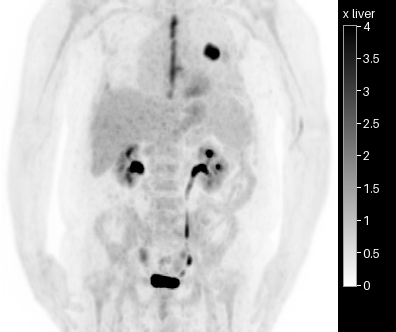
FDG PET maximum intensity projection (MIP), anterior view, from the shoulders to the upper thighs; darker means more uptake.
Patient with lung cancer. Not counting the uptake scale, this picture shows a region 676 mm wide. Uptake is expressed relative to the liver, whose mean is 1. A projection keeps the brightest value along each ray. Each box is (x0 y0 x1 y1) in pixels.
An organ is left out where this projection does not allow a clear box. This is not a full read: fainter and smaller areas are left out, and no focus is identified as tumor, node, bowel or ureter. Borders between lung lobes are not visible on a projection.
Liver, (90 85 188 180), around 1.2 on the scale as projected. Spleen (190 91 250 157): around 0.9 on the scale as projected. Left kidney, (191 141 230 197), peak above the display maximum of 4 x liver. The right kidney is at (110 136 144 192), peak above the display maximum of 4 x liver. Bladder, (146 274 180 290), peak above the display maximum of 4 x liver.
There is a focus of increased uptake in the left lung field, in or next to the upper lobe of the left lung (peak above the display maximum of 4 x liver), at (201 42 220 62). A focus of increased uptake lies over the sternum, at (168 14 177 40); up to 3.7 x liver. An area of increased uptake lies over the sternum, covering (168 38 181 85); up to 3.3 x liver.
Further areas of uptake project over the abdomen or pelvis at (184 219 189 240) and (185 254 192 265); brightest of these: peak above the display maximum of 4 x liver.